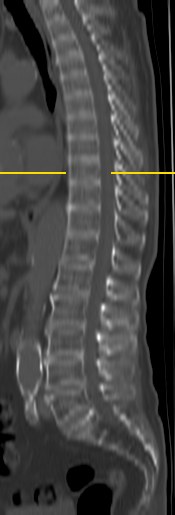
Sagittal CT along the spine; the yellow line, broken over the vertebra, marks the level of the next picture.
The line runs through the body of T9.
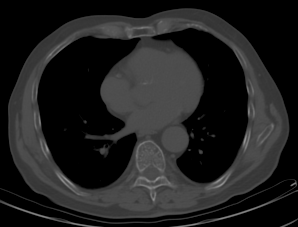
Axial CT, bone window.
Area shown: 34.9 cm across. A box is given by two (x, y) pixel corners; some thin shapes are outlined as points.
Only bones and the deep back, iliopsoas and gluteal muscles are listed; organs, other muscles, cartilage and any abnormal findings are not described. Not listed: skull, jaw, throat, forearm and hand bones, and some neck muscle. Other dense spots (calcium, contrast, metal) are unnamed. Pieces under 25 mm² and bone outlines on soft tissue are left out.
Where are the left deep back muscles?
At (157, 189)-(192, 204).
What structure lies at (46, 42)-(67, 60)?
Right 5th rib.
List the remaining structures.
T9 vertebra: (136, 141)-(165, 171) and (130, 176)-(176, 188)
Left 5th rib: (234, 49)-(245, 66)
Left 6th rib: (247, 82)-(253, 95)
Right 8th rib: (40, 141)-(49, 158)
Left scapula: (258, 134)-(263, 141)
Left 8th rib: (242, 130)-(249, 151)
Right deep back muscles: (111, 189)-(147, 207)
Left 7th rib: (248, 105)-(254, 118)
Part of T8: (149, 189)-(155, 200)
Right 9th rib: (56, 173)-(86, 195)
Left 9th rib: (205, 172)-(230, 189)
Right 7th rib: (34, 113)-(40, 130)
Sternum: (127, 26)-(155, 37)
Right 6th rib: (32, 84)-(37, 102)